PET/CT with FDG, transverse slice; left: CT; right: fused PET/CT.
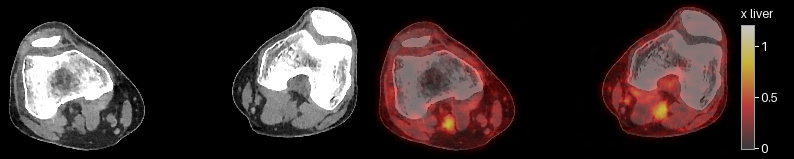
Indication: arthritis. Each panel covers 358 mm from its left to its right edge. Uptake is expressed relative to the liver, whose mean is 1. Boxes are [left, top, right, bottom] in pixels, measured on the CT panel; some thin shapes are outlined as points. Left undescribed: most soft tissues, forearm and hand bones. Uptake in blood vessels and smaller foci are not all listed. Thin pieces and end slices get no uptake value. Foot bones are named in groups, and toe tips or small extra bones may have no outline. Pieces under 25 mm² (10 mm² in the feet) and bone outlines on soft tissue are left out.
At or near the knees.
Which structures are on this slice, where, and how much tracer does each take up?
Anatomy and uptake:
Left femur: [258, 30, 351, 109]; mean uptake 0.1 times the liver's
Right femur: [22, 49, 113, 120]; mean uptake 0.1 times the liver's
Left patella: [311, 10, 351, 40]; mean uptake 0.1 times the liver's
Right patella: [30, 30, 61, 46]